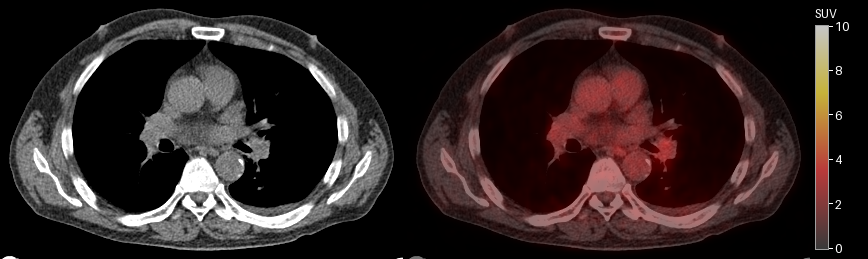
PET/CT with FDG, transverse slice; left: CT; right: fused PET/CT.
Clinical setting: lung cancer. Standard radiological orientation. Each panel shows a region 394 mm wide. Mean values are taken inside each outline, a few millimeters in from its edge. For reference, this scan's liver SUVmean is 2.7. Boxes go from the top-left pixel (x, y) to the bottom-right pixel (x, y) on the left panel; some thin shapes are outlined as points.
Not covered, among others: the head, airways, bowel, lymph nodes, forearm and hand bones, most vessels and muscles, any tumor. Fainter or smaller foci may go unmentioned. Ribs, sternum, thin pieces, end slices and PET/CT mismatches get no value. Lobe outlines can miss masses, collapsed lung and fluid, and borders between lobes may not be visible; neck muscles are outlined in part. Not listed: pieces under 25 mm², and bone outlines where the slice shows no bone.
The slice passes through the chest.
[{"structure": "left lower lobe", "location": "(229, 153) to (328, 206)", "uptake": "SUVmean 0.9, well below the liver"}, {"structure": "right lower lobe", "location": "(79, 144) to (186, 212)", "uptake": "SUVmean 0.8, well below the liver"}, {"structure": "right middle lobe", "location": "(79, 96) to (146, 155)", "uptake": "SUVmean 0.6, well below the liver"}, {"structure": "left upper lobe", "location": "(209, 42) to (337, 164)", "uptake": "SUVmean 0.6, well below the liver"}, {"structure": "right upper lobe", "location": "outline (146, 40) (202, 40) (203, 44) (169, 74) (159, 107) (149, 115) (108, 96) (93, 95) (86, 99) (78, 117) (78, 127) (86, 146) (95, 155) (79, 163) (73, 144) (73, 119) (79, 94) (109, 57) (135, 42)", "uptake": "SUVmean 0.5, well below the liver"}, {"structure": "left atrium", "location": "(204, 128) to (214, 135)"}, {"structure": "aorta", "location": "(169, 76) to (203, 110) and (215, 151) to (243, 181)", "uptake": "SUVmean 2.4, similar to the liver"}, {"structure": "main pulmonary artery", "location": "(206, 67) to (235, 104)", "uptake": "SUVmean 2.3, similar to the liver"}, {"structure": "pulmonary artery", "location": "(147, 127) to (174, 143) and (256, 142) to (269, 158)", "uptake": "SUVmean 2.5, similar to the liver"}, {"structure": "left deep back muscles", "location": "(206, 213) to (242, 235)", "uptake": "SUVmean 1.0"}, {"structure": "right deep back muscles", "location": "(160, 213) to (195, 235)", "uptake": "SUVmean 1.0"}, {"structure": "left scapula", "location": "outline (368, 152) (370, 153) (370, 161) (366, 170) (337, 199) (328, 202) (333, 194) (342, 190) (350, 182) (356, 166)"}, {"structure": "right scapula", "location": "outline (35, 149) (45, 159) (62, 190) (69, 197) (77, 199) (80, 205) (75, 205) (64, 197) (53, 178) (37, 167) (33, 156)"}, {"structure": "sternum", "location": "(192, 27) to (223, 40)"}, {"structure": "vertebrae (parts of two levels)", "location": "(180, 159) to (217, 192) and (183, 196) to (194, 206) and (204, 196) to (215, 206) and (183, 204) to (211, 220) and (216, 208) to (229, 218)"}, {"structure": "right ribs", "location": "(73, 59) to (102, 93) and (63, 130) to (72, 158) and (75, 179) to (97, 209) and outline (178, 185) (182, 196) (162, 220) (124, 223) (123, 217) (140, 216) (161, 207) (171, 198)"}, {"structure": "left ribs", "location": "(266, 45) to (283, 55) and (310, 67) to (334, 96) and (338, 119) to (346, 141) and (324, 162) to (339, 186) and outline (220, 184) (231, 200) (256, 216) (282, 216) (306, 205) (309, 207) (302, 218) (288, 226) (261, 226) (231, 214) (216, 195)"}]